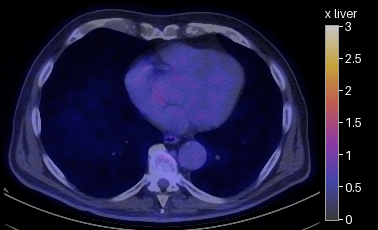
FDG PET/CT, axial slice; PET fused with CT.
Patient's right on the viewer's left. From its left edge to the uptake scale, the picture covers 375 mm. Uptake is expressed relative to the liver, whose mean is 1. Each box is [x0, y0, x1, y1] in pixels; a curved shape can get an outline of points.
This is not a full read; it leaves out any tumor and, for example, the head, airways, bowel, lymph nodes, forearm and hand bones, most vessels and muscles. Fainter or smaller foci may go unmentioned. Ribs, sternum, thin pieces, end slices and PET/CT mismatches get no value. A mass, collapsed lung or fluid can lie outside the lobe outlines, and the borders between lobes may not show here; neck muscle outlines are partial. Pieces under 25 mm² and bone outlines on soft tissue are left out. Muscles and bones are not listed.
Chest.
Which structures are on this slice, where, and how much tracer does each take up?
Left lower lobe, [191, 79, 282, 195], mean uptake 0.2 times the liver's. Right lower lobe [41, 95, 161, 195]: mean uptake 0.3 times the liver's. The right middle lobe is at [42, 29, 145, 103], mean uptake 0.2 times the liver's. Left upper lobe, outline 221,36 252,50 264,62 272,78 258,81 254,89 243,93 248,81 246,67 229,51, mean uptake 0.1 times the liver's. Myocardium at outline 212,54 224,54 236,59 243,69 243,82 237,99 225,118 214,125 202,127 196,122 216,115 227,102 235,84 235,71 230,63 219,59 209,62 190,84 181,81 181,77 200,60. Left atrium, [153, 103, 194, 130], mean uptake 0.6 times the liver's. Right atrium, [124, 61, 159, 113], mean uptake 0.6 times the liver's. Left ventricle [173, 60, 235, 121]: mean uptake 0.6 times the liver's. The right ventricle is at [159, 44, 213, 77], mean uptake 0.6 times the liver's. Aorta, [179, 140, 206, 169], mean uptake 0.6 times the liver's.